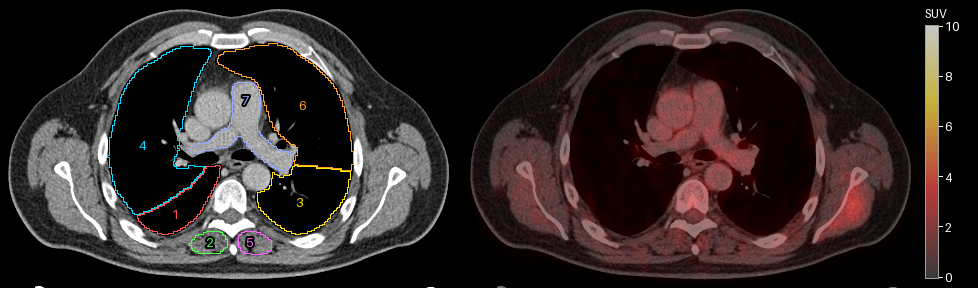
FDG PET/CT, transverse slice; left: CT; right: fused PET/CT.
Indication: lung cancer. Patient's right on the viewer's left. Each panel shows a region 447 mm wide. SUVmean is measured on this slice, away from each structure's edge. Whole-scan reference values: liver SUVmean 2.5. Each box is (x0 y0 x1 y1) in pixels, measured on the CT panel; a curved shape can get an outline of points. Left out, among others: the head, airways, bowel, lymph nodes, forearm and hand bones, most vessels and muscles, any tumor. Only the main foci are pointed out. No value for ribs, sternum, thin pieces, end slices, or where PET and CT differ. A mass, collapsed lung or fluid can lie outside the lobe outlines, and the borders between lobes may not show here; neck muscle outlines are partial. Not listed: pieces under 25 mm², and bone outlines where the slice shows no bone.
The slice passes through the chest.
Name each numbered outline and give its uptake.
1: right lower lobe, SUVmean 0.5, well below the liver
2: right deep back muscles, SUVmean 1.2
3: left lower lobe, SUVmean 0.5, well below the liver
4: right upper lobe, SUVmean 0.4, well below the liver
5: left deep back muscles, SUVmean 1.1
6: left upper lobe, SUVmean 0.4, well below the liver
7: pulmonary artery, SUVmean 1.8, below the liver
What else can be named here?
Aorta: (195 91 231 127) and (241 163 270 190); SUVmean 1.7, below the liver
Left scapula: outline 394,167 402,170 405,175 388,189 381,207 352,241 354,231 377,209 388,183 389,172; SUVmean 1.5
Right scapula: outline 60,162 68,164 73,194 83,211 99,225 104,238 75,203 69,182 56,172 55,166
Sternum: (212 33 247 48)
Vertebrae (parts of two levels): (215 180 246 213) and (209 219 254 236) and (230 245 235 253); SUVmean 2.1
Right ribs: (98 135 106 164) and (103 185 116 208) and (121 222 156 247)
Left ribs: (301 46 333 79) and (354 140 362 176) and (341 197 354 221) and (291 234 322 247)
There is a focus of increased uptake at the level of the chest, 16 cm left of the midline, next to the left scapula (peak SUV 4.1 in this picture), at (385 197 396 213).